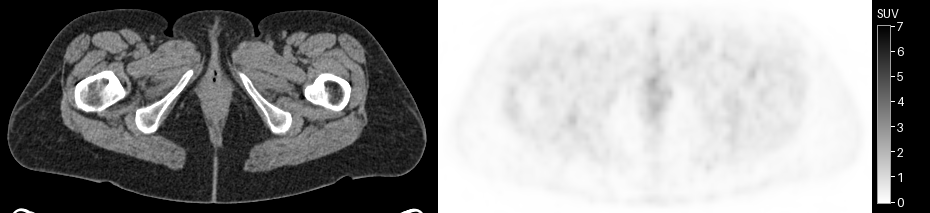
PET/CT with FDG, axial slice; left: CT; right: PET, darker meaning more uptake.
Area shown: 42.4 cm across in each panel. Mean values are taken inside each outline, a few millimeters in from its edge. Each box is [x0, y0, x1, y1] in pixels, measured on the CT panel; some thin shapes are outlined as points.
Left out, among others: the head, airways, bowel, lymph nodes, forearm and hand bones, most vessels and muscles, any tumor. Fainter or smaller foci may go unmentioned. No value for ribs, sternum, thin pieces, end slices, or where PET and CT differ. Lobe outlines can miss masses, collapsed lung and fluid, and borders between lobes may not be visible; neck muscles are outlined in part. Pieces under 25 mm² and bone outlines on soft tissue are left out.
Pelvis.
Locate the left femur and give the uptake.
At [305, 73, 350, 111]; SUVmean 0.7.
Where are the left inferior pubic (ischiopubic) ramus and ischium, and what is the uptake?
Outline 239,73 249,79 268,103 289,113 291,124 284,132 273,132 264,113 245,89; SUVmean 0.7.
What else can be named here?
Left gluteus maximus: [248, 117, 361, 172]; SUVmean 0.6
Right gluteus maximus: outline 71,113 125,133 167,140 180,148 183,161 173,167 96,144 71,129 67,121; SUVmean 0.6
Right inferior pubic (ischiopubic) ramus and ischium: outline 190,70 192,75 183,89 161,113 157,129 142,132 136,124 136,111 163,99; SUVmean 0.7
Right femur: [74, 71, 125, 111]; SUVmean 0.6
Right iliopsoas: [113, 63, 121, 73]